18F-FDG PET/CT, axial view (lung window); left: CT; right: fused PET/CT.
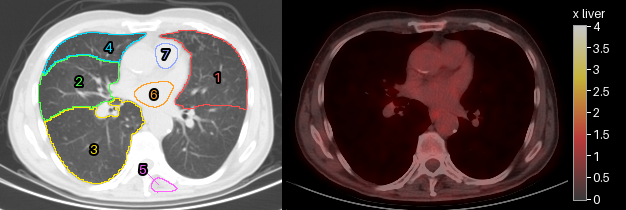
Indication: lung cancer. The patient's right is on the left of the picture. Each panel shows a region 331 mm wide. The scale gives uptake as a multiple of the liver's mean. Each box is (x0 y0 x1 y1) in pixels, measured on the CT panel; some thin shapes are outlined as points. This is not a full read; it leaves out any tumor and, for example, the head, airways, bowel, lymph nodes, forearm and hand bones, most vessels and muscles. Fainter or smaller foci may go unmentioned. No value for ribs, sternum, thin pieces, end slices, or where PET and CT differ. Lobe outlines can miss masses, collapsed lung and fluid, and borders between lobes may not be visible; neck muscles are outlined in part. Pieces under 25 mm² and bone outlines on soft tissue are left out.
Thoracic level.
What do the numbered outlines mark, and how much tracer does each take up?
1: left upper lobe, mean uptake 0.2 times the liver's
2: right middle lobe, mean uptake 0.3 times the liver's
3: right lower lobe, mean uptake 0.3 times the liver's
4: right upper lobe, mean uptake 0.2 times the liver's
5: left deep back muscles, mean uptake 0.4 times the liver's
6: left atrium, mean uptake 0.8 times the liver's
7: pulmonary artery, mean uptake 0.7 times the liver's
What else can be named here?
Left lower lobe: (161 105 245 178); mean uptake 0.3 times the liver's
Aorta: (123 48 154 73) and (149 114 172 136); mean uptake 0.8 times the liver's
Right deep back muscles: (120 177 142 192); mean uptake 0.3 times the liver's
Left scapula: (240 142 255 160)
Right scapula: (25 126 45 157)
Sternum: (129 22 157 31)
Vertebrae (parts of two levels): outline 142,133 148,133 156,139 159,149 157,164 172,177 173,182 158,173 147,176 136,173 123,183 135,164 131,155 133,137 and (143 177 150 195); mean uptake 0.8 times the liver's
Right ribs: (45 32 75 57) and (32 85 36 104) and (38 120 46 140) and (51 153 65 174) and outline 128,156 132,160 132,165 114,187 91,188 113,179 123,169
Left ribs: (202 27 223 37) and (240 50 250 69) and (248 88 252 106) and (238 123 247 146) and outline 162,155 168,167 186,179 201,180 221,169 224,170 216,179 206,183 180,183 162,167 159,161